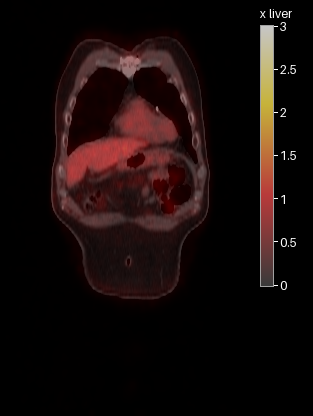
18F-FDG PET/CT, coronal view; PET fused with CT.
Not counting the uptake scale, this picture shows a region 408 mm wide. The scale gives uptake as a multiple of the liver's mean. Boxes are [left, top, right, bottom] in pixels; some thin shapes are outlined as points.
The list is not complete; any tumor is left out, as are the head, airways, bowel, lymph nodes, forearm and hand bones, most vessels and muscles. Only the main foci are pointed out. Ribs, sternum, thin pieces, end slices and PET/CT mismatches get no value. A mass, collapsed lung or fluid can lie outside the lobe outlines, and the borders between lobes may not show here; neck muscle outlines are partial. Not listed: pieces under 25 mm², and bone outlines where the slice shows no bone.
The plane lies in the front part of the trunk.
Outlined structures:
Liver: [66, 141, 144, 187]; mean uptake on this slice 0.9 times the whole liver's mean
Right middle lobe: [68, 97, 121, 152]; mean uptake 0.2 times the liver's
Left upper lobe: outline 140,69 158,69 164,75 165,83 173,84 176,93 179,94 179,102 182,103 186,113 195,159 193,159 192,153 186,149 182,134 177,130 177,125 173,119 169,118 165,112 162,112 162,109 155,102 147,99 146,96 136,90 133,75 139,72; mean uptake 0.1 times the liver's
Right upper lobe: [79, 69, 126, 99]; mean uptake 0.1 times the liver's
Stomach: [118, 150, 169, 168]; mean uptake 0.5 times the liver's
Myocardium: [152, 116, 177, 140]
Left ventricle: [160, 122, 172, 137]
Right ventricle: [117, 100, 160, 143]; mean uptake 0.7 times the liver's
Sternum: [119, 56, 138, 77]
Right ribs: [70, 100, 75, 105] and [66, 116, 71, 124] and [63, 138, 66, 143]
Left ribs: [169, 78, 178, 83] and [180, 94, 186, 105] and [188, 113, 192, 124] and [192, 134, 198, 143]